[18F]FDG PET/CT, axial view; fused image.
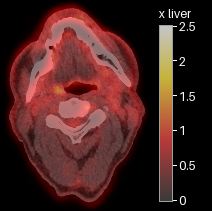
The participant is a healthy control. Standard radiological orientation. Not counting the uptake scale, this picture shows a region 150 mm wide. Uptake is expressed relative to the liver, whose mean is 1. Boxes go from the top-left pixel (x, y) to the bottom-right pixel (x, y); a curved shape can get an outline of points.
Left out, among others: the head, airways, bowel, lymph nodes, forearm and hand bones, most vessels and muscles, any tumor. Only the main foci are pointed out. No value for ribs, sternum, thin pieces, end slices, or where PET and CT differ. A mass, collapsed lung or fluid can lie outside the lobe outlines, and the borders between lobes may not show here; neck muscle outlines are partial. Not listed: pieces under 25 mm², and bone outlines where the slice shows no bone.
Level of the middle cervical spine.
[{"structure": "cervical vertebrae (parts of two levels)", "location": "(60, 98) to (88, 117) and (90, 110) to (103, 115) and outline (100, 115) (105, 118) (99, 126) (87, 129) (75, 143) (59, 128) (52, 128) (47, 124) (57, 121) (61, 125) (66, 125) (72, 132) (79, 132) (93, 116) and (47, 115) to (57, 121)", "uptake": "about 0.5 x liver"}]